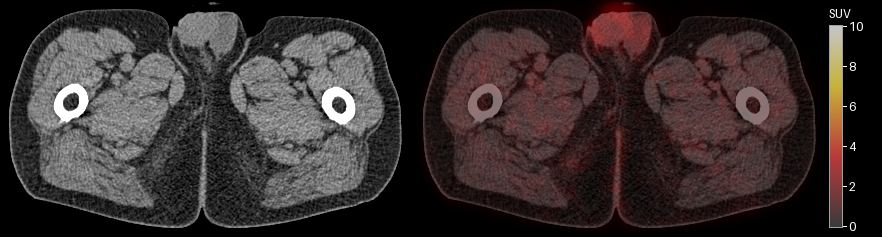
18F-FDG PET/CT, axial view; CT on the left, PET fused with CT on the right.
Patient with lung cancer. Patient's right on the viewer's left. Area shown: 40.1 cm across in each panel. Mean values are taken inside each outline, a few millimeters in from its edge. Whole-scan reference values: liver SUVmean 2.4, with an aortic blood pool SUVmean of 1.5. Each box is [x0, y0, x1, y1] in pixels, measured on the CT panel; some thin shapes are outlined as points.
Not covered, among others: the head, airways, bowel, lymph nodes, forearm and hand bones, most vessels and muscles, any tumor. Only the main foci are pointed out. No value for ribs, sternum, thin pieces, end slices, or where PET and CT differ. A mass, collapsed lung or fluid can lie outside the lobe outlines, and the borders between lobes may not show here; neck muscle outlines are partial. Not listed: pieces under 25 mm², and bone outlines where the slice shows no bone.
Upper thighs.
Left gluteus maximus, [272, 137, 362, 202], SUVmean about 0.6. Right gluteus maximus, [44, 135, 145, 202], SUVmean about 0.7. Left femur, [322, 86, 355, 124], SUVmean about 0.7. Right femur [54, 83, 87, 121]: SUVmean about 0.7.